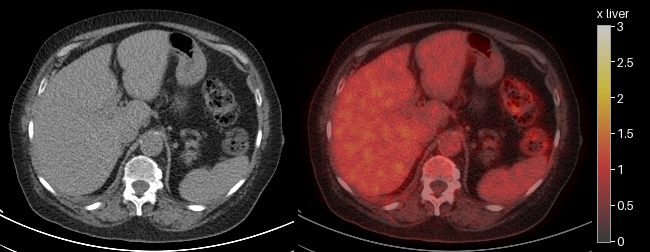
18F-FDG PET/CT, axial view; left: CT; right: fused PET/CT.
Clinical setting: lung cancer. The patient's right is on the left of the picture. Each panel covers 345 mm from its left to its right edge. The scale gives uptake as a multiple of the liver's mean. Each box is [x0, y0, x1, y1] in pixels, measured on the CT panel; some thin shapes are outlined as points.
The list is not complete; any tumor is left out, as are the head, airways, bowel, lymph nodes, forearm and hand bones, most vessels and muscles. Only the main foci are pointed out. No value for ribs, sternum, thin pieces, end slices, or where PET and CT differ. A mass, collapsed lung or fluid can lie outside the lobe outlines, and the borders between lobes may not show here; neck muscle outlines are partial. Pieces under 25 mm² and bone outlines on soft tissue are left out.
Abdominal level.
Anatomy and uptake:
Liver: [33, 29, 171, 195]; mean uptake on this slice 1.0 times the whole liver's mean
Spleen: [178, 155, 248, 203]; mean uptake 0.8 times the liver's
Stomach: [169, 32, 205, 86] and [176, 96, 187, 110]; mean uptake 0.5 times the liver's
Aorta: [140, 132, 162, 155]; mean uptake 0.8 times the liver's
Inferior vena cava: [118, 124, 138, 142]; mean uptake 1.0 times the liver's
Portal and splenic vein: [103, 93, 122, 112] and [187, 140, 198, 148]
Left deep back muscles: [144, 201, 190, 226]; mean uptake 0.4 times the liver's
Right deep back muscles: [87, 199, 134, 222]; mean uptake 0.5 times the liver's
Vertebrae (parts of two levels): [124, 156, 160, 203] and [125, 195, 151, 214]; mean uptake 0.9 times the liver's
Right ribs: [39, 84, 44, 93] and [29, 121, 32, 138] and [39, 177, 53, 192] and [86, 203, 101, 209]
Left ribs: [256, 98, 261, 105] and [256, 130, 261, 146] and [228, 179, 244, 195] and [188, 206, 204, 210]